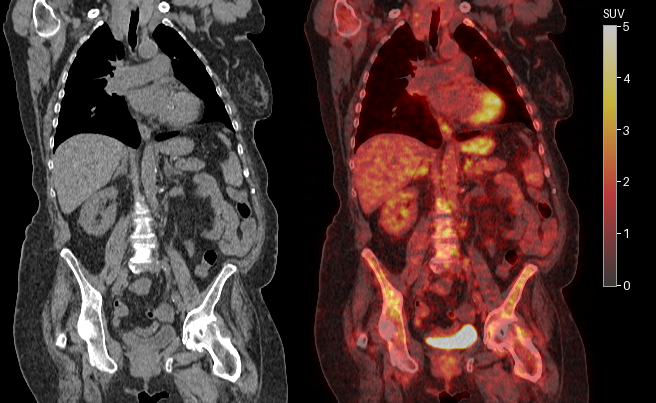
[18F]FDG PET/CT, coronal reformat; CT on the left, PET fused with CT on the right.
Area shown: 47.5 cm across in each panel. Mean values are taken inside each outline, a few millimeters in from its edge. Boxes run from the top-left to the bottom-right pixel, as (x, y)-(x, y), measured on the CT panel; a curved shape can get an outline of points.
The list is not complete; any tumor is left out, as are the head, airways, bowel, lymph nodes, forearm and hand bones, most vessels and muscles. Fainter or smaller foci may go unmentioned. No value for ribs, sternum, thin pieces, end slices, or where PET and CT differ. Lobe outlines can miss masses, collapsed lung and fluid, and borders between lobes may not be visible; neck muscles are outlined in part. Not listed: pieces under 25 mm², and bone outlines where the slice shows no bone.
The plane lies in the middle of the trunk.
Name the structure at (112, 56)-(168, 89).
Pulmonary artery, mean SUV 1.2.
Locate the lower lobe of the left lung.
Outline (212, 116) (217, 116) (218, 118) (229, 120) (233, 130) (220, 121) (204, 121) (201, 123) (204, 118) (211, 118) and (157, 131)-(177, 140).
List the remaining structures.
Right clavicle: (88, 9)-(98, 18)
Right gluteus minimus: (65, 281)-(81, 329); mean SUV 0.8
Heart muscle: (163, 88)-(199, 126); mean SUV 2.9
Left iliac bone and acetabulum: outline (228, 262) (234, 264) (236, 269) (222, 283) (219, 297) (212, 309) (215, 320) (204, 321) (192, 330) (189, 336) (192, 348) (188, 348) (182, 342) (185, 317) (188, 311) (201, 305) (216, 277) (220, 275) (224, 264); mean SUV 2.3
Right kidney: (79, 186)-(117, 235); mean SUV 2.1
IVC: (121, 150)-(126, 162)
Left external iliac vein: (176, 298)-(184, 310)
Sacrum: (132, 266)-(139, 273)
Spleen: (216, 133)-(242, 185); mean SUV 1.8
Stomach with its contents: (159, 137)-(193, 155); mean SUV 3.3
Left gluteus minimus: (218, 283)-(231, 325); mean SUV 1.0
Left atrium: (129, 84)-(169, 117); mean SUV 1.5
Right iliac vein: (112, 266)-(126, 293); mean SUV 0.9
Middle lobe of the right lung: (82, 88)-(115, 102)
Right ribs: (94, 21)-(102, 29) and (80, 36)-(88, 44) and (70, 54)-(75, 63) and (62, 73)-(67, 81) and (59, 90)-(62, 98) and (54, 103)-(59, 111) and (52, 118)-(57, 126) and (49, 137)-(53, 145) and (49, 159)-(51, 168) and (51, 189)-(53, 196)
Left femur: (189, 321)-(239, 381); mean SUV 1.6
Right femur: (56, 334)-(65, 348)
Right iliac bone, acetabulum and ischium: outline (63, 247) (69, 249) (75, 257) (84, 278) (100, 294) (99, 314) (104, 346) (107, 355) (116, 366) (114, 372) (100, 370) (97, 366) (91, 365) (89, 361) (87, 343) (77, 331) (77, 321) (82, 308) (81, 287) (70, 264) (60, 254); mean SUV 2.0
Liver: (53, 135)-(125, 213); mean SUV 2.0
Right adrenal: (112, 163)-(126, 179)
Bladder: (122, 324)-(175, 346); peak above the display maximum of SUV 5
Right humerus: (33, 0)-(59, 36); mean SUV 1.6
Left lobe of the thyroid: (138, 0)-(150, 25); mean SUV 1.5
Right lobe of the thyroid: (120, 0)-(129, 31); mean SUV 1.3
Right gluteus medius: (49, 261)-(70, 333); mean SUV 0.8
Lower lobe of the right lung: (53, 94)-(139, 149); mean SUV 0.6
Left gluteus medius: (232, 281)-(248, 323); mean SUV 0.7
Pancreas: (176, 157)-(203, 170); mean SUV 1.8
Left ischiopubic ramus: (165, 356)-(172, 372)
Left ribs: (162, 19)-(172, 25) and (178, 32)-(184, 38) and (193, 49)-(200, 57) and (206, 66)-(211, 76) and (216, 86)-(220, 96) and (225, 105)-(230, 113) and (232, 122)-(237, 130) and (237, 144)-(241, 153) and (244, 169)-(247, 175) and (251, 189)-(253, 192)
Aorta: (141, 144)-(156, 207) and (139, 41)-(156, 57); mean SUV 1.7
Right iliopsoas muscle: outline (120, 217) (126, 219) (126, 248) (123, 251) (120, 269) (114, 280) (108, 282) (103, 290) (96, 290) (85, 278) (82, 268) (85, 268) (95, 276) (101, 275) (105, 265) (108, 238) (113, 225); mean SUV 1.3
Left ventricle: (164, 96)-(189, 119); mean SUV 2.3
Left clavicle: (159, 2)-(168, 12)
Left iliac vein: (148, 257)-(159, 273); mean SUV 1.2
Upper lobe of the right lung: (65, 24)-(123, 95); mean SUV 0.5
Upper lobe of the left lung: outline (159, 24) (172, 28) (195, 54) (201, 65) (205, 67) (205, 72) (214, 86) (215, 93) (222, 101) (228, 119) (217, 115) (206, 117) (206, 105) (201, 97) (195, 95) (182, 81) (174, 76) (173, 66) (171, 65) (173, 60) (159, 48) (154, 36); mean SUV 0.5
Right gluteus maximus: (51, 347)-(78, 400); mean SUV 0.6
Vertebrae (parts of three levels): (135, 202)-(147, 213) and (131, 217)-(153, 237) and (131, 244)-(154, 261)
Left iliopsoas muscle: outline (169, 246) (175, 249) (184, 262) (187, 273) (198, 291) (205, 289) (215, 277) (205, 297) (193, 308) (185, 308) (184, 306) (171, 269) (168, 254); mean SUV 1.0
Left adrenal: (163, 157)-(180, 175)
Left iliac artery: (157, 259)-(169, 275) and (171, 291)-(178, 303)